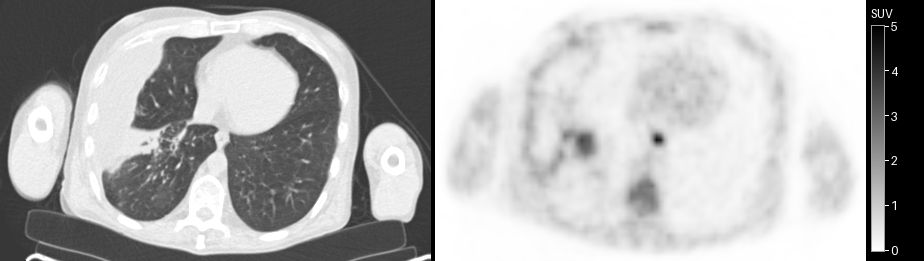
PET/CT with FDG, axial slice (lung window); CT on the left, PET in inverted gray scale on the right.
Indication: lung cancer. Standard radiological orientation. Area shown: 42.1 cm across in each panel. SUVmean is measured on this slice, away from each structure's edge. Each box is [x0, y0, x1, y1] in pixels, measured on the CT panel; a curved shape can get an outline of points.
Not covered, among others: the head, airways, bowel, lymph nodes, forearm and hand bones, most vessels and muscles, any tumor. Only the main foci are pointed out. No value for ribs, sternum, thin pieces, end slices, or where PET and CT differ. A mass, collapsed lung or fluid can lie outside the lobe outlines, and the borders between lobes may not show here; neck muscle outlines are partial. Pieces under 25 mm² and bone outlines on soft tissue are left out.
Chest.
Anatomy and uptake:
Left lower lobe: [224, 110, 338, 230]; SUVmean about 0.3
Right lower lobe: [102, 119, 217, 221]; SUVmean about 0.5
Right middle lobe: [132, 36, 221, 130]; SUVmean about 0.3
Left upper lobe: [252, 33, 340, 118]; SUVmean about 0.2
Myocardium: outline 279,60 297,71 298,90 294,103 285,115 265,129 239,129 230,119 229,97 256,71; SUVmean about 0.9
Right atrium: [195, 74, 225, 113]; SUVmean about 0.9
Left ventricle: [235, 68, 292, 119]; SUVmean about 0.9
Right ventricle: [212, 47, 278, 98]; SUVmean about 0.9
Aorta: [207, 151, 226, 172]; SUVmean about 0.9
Inferior vena cava: [195, 105, 214, 123]
Left deep back muscles: [207, 231, 252, 247]; SUVmean about 0.8
Right deep back muscles: [158, 225, 195, 243]; SUVmean about 0.8
Left humerus: [381, 146, 404, 174]; SUVmean about 0.6
Right humerus: [28, 107, 52, 141]; SUVmean about 0.8
Sternum: [209, 21, 240, 33]
Vertebrae (parts of two levels): [175, 176, 229, 235] and [196, 234, 203, 247]; SUVmean about 2.3
Right ribs: [125, 36, 144, 46] and [95, 65, 106, 84] and [89, 104, 97, 123] and [85, 137, 92, 155] and [90, 173, 100, 200] and [118, 216, 140, 227]
Left ribs: [313, 48, 325, 55] and [339, 82, 348, 103] and [338, 122, 345, 139] and [330, 157, 337, 175] and [312, 193, 326, 216] and [261, 231, 286, 240]
Focal uptake in the left lung field, in or next to the left lower lobe, at [218, 134, 228, 143]: peak SUV 4.6 in this picture. Focal uptake in the chest, right of the midline, at [142, 134, 156, 153]: peak SUV 3.5 in this picture.